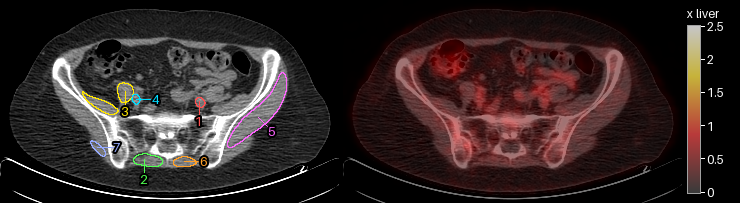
FDG PET/CT, transverse slice; CT on the left, PET fused with CT on the right.
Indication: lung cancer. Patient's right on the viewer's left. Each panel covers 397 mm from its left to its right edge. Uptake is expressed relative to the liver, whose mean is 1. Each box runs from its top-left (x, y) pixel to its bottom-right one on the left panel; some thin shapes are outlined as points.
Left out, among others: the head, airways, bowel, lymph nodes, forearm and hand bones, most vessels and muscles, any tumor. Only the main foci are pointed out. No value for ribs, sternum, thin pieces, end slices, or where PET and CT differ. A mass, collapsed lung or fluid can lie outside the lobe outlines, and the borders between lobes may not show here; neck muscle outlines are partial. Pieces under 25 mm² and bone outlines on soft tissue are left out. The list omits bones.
Pelvic level.
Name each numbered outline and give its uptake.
1: left iliac vein
2: right deep back muscles, mean uptake 0.4 times the liver's
3: right psoas and iliacus, mean uptake 0.3 times the liver's
4: right iliac vein
5: left gluteus medius, mean uptake 0.3 times the liver's
6: left deep back muscles
7: right gluteus maximus
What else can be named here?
Left iliac artery: (198, 90) to (204, 94)
Right iliac artery: (134, 87) to (141, 93)
Left gluteus maximus: (225, 140) to (250, 158)
Right gluteus medius: outline (55, 85) (91, 114) (105, 136) (105, 144) (98, 142) (68, 112) (56, 95); mean uptake 0.3 times the liver's
Left iliopsoas: outline (261, 71) (262, 82) (256, 95) (229, 113) (218, 112) (216, 106) (202, 95) (202, 91) (210, 86) (221, 86) (225, 92) (222, 102) (228, 103) (236, 96) (248, 92) (255, 85); mean uptake 0.3 times the liver's